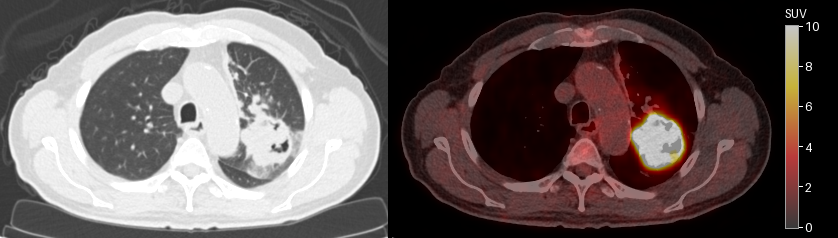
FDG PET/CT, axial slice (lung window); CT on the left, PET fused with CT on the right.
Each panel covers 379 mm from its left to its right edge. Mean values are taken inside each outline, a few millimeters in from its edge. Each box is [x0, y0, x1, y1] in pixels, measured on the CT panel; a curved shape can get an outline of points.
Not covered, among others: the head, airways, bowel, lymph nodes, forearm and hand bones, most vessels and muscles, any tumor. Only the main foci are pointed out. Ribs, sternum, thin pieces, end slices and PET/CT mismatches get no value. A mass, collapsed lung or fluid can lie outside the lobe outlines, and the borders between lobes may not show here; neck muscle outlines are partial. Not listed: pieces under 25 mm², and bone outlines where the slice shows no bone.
Thoracic level.
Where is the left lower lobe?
At [218, 160, 270, 187].
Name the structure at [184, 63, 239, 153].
Aorta, SUVmean 1.7.
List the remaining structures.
Right upper lobe: [80, 46, 188, 179]; SUVmean 0.5
Right deep back muscles: [157, 185, 185, 207]; SUVmean 1.2
Right ribs: [135, 42, 143, 49] and [77, 82, 90, 107] and [71, 131, 85, 162] and [114, 174, 167, 192]
Left scapula: outline 333,139 340,140 341,143 327,155 321,175 307,188 293,195 290,207 273,211 276,206 283,203 295,191 308,185 319,174 324,162 326,143
Left upper lobe: [228, 42, 304, 130] and [218, 151, 246, 170] and [254, 165, 288, 179]; SUVmean 0.8
Left ribs: [246, 38, 253, 42] and [301, 90, 311, 119] and [288, 151, 305, 176] and outline 209,168 214,176 230,185 257,193 259,196 256,198 226,196 212,177
Left deep back muscles: [195, 187, 223, 210]; SUVmean 1.2
Right scapula: outline 46,137 54,139 59,162 66,175 111,206 94,204 86,190 73,184 64,176 58,166 56,155 43,144 42,140
Vertebrae (parts of two levels): [175, 139, 208, 167] and [172, 171, 185, 178] and [195, 173, 207, 178] and outline 172,176 189,180 208,177 194,188 191,194 191,210 186,209 188,196 183,185 and [211, 187, 220, 195]; SUVmean 2.3
Sternum: [173, 27, 212, 46]
An area of increased uptake lies in the chest, left of the midline, next to the left upper lobe and the aorta, covering [238, 109, 294, 171]; peak above SUV 10, the top of the scale.